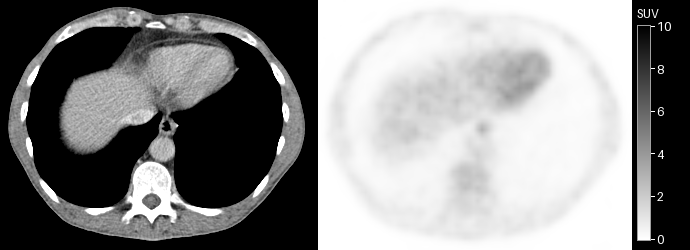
[18F]FDG PET/CT, axial view; left: CT; right: PET, darker meaning more uptake.
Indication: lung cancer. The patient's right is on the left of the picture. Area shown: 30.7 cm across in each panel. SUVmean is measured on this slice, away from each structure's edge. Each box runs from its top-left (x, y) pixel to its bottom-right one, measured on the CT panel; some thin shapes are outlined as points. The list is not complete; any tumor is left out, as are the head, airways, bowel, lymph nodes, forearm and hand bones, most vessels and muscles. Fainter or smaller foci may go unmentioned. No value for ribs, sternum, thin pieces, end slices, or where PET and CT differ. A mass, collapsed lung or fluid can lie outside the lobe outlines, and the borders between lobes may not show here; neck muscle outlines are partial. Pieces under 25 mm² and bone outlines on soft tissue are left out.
Lower chest and upper abdomen.
| Structure | Location | Uptake |
|---|---|---|
| liver | (61, 67) to (152, 153) | mean SUV 1.8 |
| lower lobe of the left lung | (173, 61) to (281, 206) | mean SUV 0.3 |
| lower lobe of the right lung | (27, 58) to (160, 206) | mean SUV 0.4 |
| middle lobe of the right lung | (45, 27) to (131, 60) | mean SUV 0.2 |
| upper lobe of the left lung | (221, 35) to (264, 66) | - |
| heart muscle | (181, 47) to (235, 103) | mean SUV 3.3 |
| left ventricle | (201, 54) to (229, 85) | mean SUV 3.0 |
| right ventricle | (148, 43) to (211, 86) | mean SUV 2.2 |
| aorta | (148, 137) to (174, 160) | mean SUV 1.3 |
| IVC | (122, 107) to (152, 125) | mean SUV 1.6 |
| left paraspinal muscles | (156, 214) to (214, 236) | mean SUV 0.9 |
| right paraspinal muscles | (98, 214) to (147, 236) | mean SUV 0.8 |
| vertebra | (124, 161) to (175, 222) | mean SUV 2.0 |
| right ribs | (58, 27) to (74, 40) and (28, 66) to (38, 83) and (21, 101) to (27, 119) and (27, 137) to (32, 154) and (41, 180) to (57, 200) and (85, 207) to (109, 213) | - |
| left ribs | (242, 35) to (254, 45) and (272, 63) to (283, 82) and (282, 103) to (288, 120) and (278, 137) to (283, 153) and (253, 175) to (268, 196) and (172, 194) to (181, 203) and (185, 205) to (221, 214) | - |